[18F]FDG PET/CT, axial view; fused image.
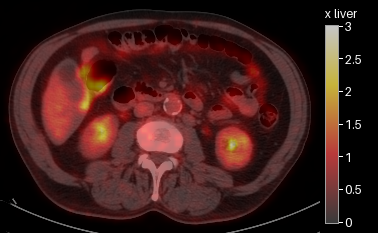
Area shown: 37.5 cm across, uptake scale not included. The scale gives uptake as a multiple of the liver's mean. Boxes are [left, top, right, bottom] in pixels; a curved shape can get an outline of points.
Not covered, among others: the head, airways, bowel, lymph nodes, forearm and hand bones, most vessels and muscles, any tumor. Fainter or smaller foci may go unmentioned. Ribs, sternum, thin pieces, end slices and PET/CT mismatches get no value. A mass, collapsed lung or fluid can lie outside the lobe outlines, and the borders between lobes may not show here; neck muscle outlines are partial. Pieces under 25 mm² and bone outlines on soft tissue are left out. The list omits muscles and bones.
Abdomen.
Anatomy and uptake:
Left kidney: [215, 127, 252, 169]; mean uptake 1.3 times the liver's
Right kidney: [80, 114, 117, 157]; mean uptake 1.3 times the liver's
Liver: [41, 61, 88, 144]; mean uptake on this slice 0.9 times the whole liver's mean away from the focus
Aorta: [163, 95, 181, 113]; mean uptake 0.8 times the liver's
Inferior vena cava: [133, 102, 153, 116]; mean uptake 1.0 times the liver's
On PET there is increased uptake at [229, 139, 236, 149], in or next to the left kidney (peak uptake 2.7 times the liver's mean). On PET there is increased uptake at [98, 126, 105, 138], in or next to the right kidney (peak uptake 2.5 times the liver's mean).
There is a focus of increased uptake in the liver (peak uptake 2.2 times the liver's mean), at [83, 102, 87, 107].
There is increased uptake at [90, 83, 104, 89] (peak uptake 2.4 times the liver's mean).